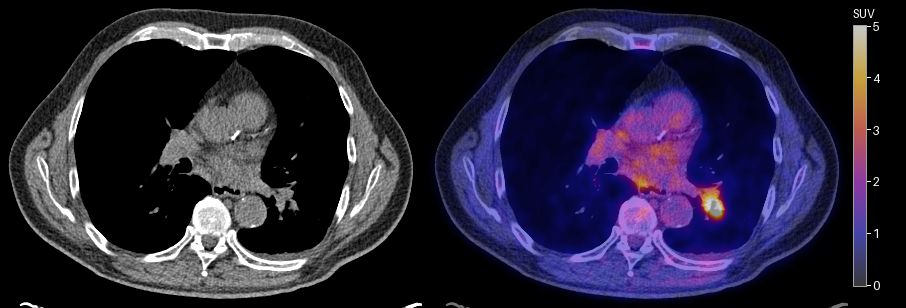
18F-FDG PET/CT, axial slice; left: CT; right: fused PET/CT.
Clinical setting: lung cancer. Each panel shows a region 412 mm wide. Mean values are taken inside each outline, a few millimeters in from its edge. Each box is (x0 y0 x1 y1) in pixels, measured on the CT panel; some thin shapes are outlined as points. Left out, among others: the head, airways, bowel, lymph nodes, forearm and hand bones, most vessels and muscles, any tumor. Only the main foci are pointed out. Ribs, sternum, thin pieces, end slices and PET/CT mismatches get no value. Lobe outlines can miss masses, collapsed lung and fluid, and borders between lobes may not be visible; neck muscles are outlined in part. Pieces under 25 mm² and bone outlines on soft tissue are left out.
Thoracic level.
Left lower lobe (239 167 345 252) and (263 176 282 186): SUVmean 0.8. Right lower lobe (80 154 210 252): SUVmean 0.7. Right middle lobe: (135 122 185 158). Left upper lobe (239 47 348 183): SUVmean 0.4. Right upper lobe (75 40 235 176): SUVmean 0.4. Left atrium, (211 148 247 178), SUVmean 2.3. The aorta is at (200 107 236 141) and (234 196 267 227), SUVmean 1.7. Junction of the right ventricular outflow tract and the main pulmonary artery, (234 90 265 127), SUVmean 1.9. Pulmonary artery: (171 148 185 159). Left deep back muscles, (211 259 256 283), SUVmean 1.1. Right deep back muscles, (157 256 199 280), SUVmean 1.1. Left scapula: outline 377,166 380,168 375,184 362,207 351,215 353,209 364,197 369,177. The right scapula is at outline 38,158 41,158 47,166 48,188 51,195 71,213 73,220 64,214 52,200 39,170. Sternum: (202 33 231 49). Vertebrae (parts of two levels) at (194 197 230 227) and (191 236 202 249) and (214 237 225 250) and (192 248 221 269). Right ribs: (131 28 149 39) and (69 99 82 141) and (69 170 78 198) and (86 224 113 255) and outline 188,227 191,230 191,238 173,258 146,260 145,257 164,251 179,242. Left ribs at (282 37 313 56) and (340 87 352 113) and (348 137 355 163) and (336 187 348 223) and outline 231,231 235,233 237,243 254,257 270,262 304,261 298,267 285,270 259,269 244,264 228,244.
There is a focus of increased uptake in the left lung field, in or next to the left lower lobe (peak above SUV 5, the top of the scale), at (277 192 296 217).